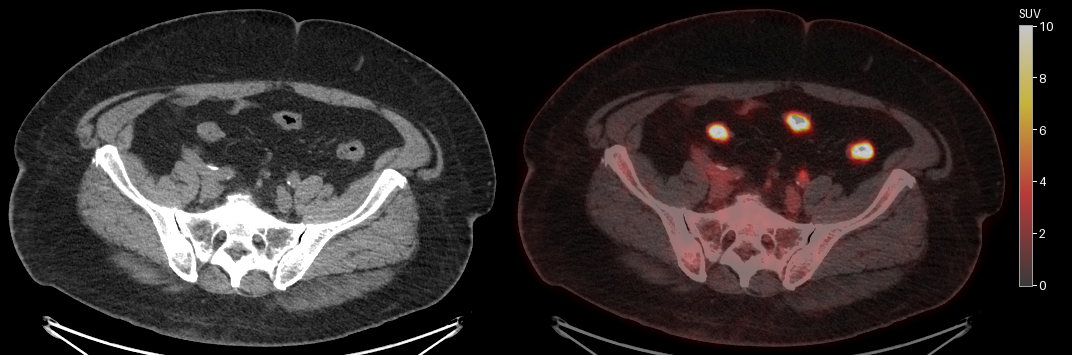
18F-FDG PET/CT, axial slice; left: CT; right: fused PET/CT.
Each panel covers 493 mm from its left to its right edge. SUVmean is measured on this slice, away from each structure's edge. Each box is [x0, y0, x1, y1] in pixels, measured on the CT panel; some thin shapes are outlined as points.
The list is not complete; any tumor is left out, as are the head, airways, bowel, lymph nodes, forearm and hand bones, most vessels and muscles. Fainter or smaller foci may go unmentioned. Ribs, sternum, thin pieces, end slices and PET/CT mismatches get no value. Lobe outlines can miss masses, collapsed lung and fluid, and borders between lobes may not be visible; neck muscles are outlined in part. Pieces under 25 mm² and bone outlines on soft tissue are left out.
Pelvis.
[{"structure": "left iliac artery", "location": "[287, 175, 298, 187]"}, {"structure": "right iliac artery", "location": "outline 185,150 194,153 206,165 229,168 232,175 218,178 201,174 184,158", "uptake": "SUVmean 1.7"}, {"structure": "left iliac vein", "location": "[276, 193, 291, 211]", "uptake": "SUVmean 1.8"}, {"structure": "right iliac vein", "location": "[201, 176, 216, 192]"}, {"structure": "left deep back muscles", "location": "[243, 273, 268, 295]", "uptake": "SUVmean 0.6"}, {"structure": "right deep back muscles", "location": "[200, 266, 228, 292]", "uptake": "SUVmean 0.7"}, {"structure": "left gluteus maximus", "location": "[286, 271, 391, 308]", "uptake": "SUVmean 0.4"}, {"structure": "right gluteus maximus", "location": "[108, 252, 172, 289]", "uptake": "SUVmean 0.5"}, {"structure": "left gluteus medius", "location": "[313, 194, 415, 273]", "uptake": "SUVmean 0.5"}, {"structure": "right gluteus medius", "location": "[77, 170, 162, 259]", "uptake": "SUVmean 0.5"}, {"structure": "left iliopsoas", "location": "[293, 168, 377, 222]", "uptake": "SUVmean 0.6"}, {"structure": "right iliopsoas", "location": "[123, 155, 197, 206]", "uptake": "SUVmean 0.6"}, {"structure": "left ilium", "location": "outline 388,169 404,178 403,187 394,187 372,213 332,235 300,278 283,289 276,287 274,281 279,264 300,243 306,226 334,222 352,214 365,202", "uptake": "SUVmean 1.2"}, {"structure": "right ilium", "location": "outline 106,145 116,149 127,177 143,196 158,206 175,209 176,228 193,253 196,273 193,281 182,278 170,266 150,214 123,192 94,161 97,151", "uptake": "SUVmean 1.3"}, {"structure": "sacrum", "location": "[176, 195, 303, 286]", "uptake": "SUVmean 1.4"}]
There is increased uptake outside the named organs at [277, 113, 301, 132], [341, 142, 364, 159] and [199, 124, 219, 140] (brightest of these: peak above SUV 10, the top of the scale).